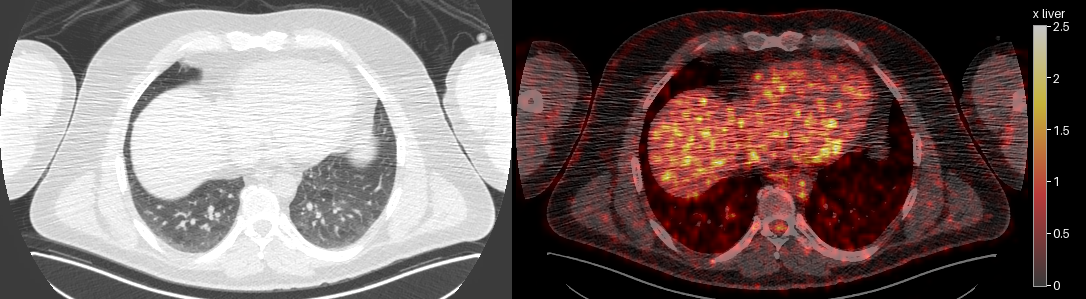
FDG PET/CT, axial slice (lung window); left: CT; right: fused PET/CT.
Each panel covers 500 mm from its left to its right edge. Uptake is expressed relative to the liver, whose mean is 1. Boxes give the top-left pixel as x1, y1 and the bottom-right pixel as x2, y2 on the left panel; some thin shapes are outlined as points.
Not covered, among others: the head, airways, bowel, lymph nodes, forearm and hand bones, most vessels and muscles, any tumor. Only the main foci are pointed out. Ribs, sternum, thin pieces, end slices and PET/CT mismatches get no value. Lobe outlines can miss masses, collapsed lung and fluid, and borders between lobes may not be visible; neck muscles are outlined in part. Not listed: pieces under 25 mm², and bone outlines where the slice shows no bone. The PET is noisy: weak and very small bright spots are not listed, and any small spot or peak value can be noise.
Lower chest and upper abdomen.
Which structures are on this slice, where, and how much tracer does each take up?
Structures:
- Liver: x1=133 y1=95 x2=220 y2=191; mean uptake on this slice 1.1 times the whole liver's mean
- Left lower lobe: x1=288 y1=153 x2=395 y2=249; mean uptake 0.3 times the liver's
- Right lower lobe: x1=124 y1=129 x2=244 y2=252; mean uptake 0.4 times the liver's
- Right middle lobe: outline 183,56 203,66 205,75 200,88 166,92 143,110 132,128 127,128 133,107 147,86; mean uptake 0.2 times the liver's
- Left upper lobe: x1=342 y1=101 x2=395 y2=155; mean uptake 0.2 times the liver's
- Myocardium: outline 326,65 342,68 353,82 356,91 353,115 344,136 330,152 319,158 298,159 291,151 308,150 322,142 345,110 348,87 343,77 329,72 315,79 302,101 283,122 279,139 272,132 271,122 301,80; mean uptake 0.8 times the liver's
- Left atrium: x1=274 y1=145 x2=287 y2=153
- Right atrium: x1=218 y1=99 x2=265 y2=155; mean uptake 0.9 times the liver's
- Left ventricle: x1=280 y1=73 x2=347 y2=150; mean uptake 0.8 times the liver's
- Right ventricle: x1=235 y1=59 x2=322 y2=126; mean uptake 0.8 times the liver's
- Aorta: x1=272 y1=173 x2=297 y2=197; mean uptake 0.8 times the liver's
- Inferior vena cava: x1=230 y1=153 x2=258 y2=166
- Left deep back muscles: x1=266 y1=242 x2=308 y2=269; mean uptake 0.2 times the liver's
- Right deep back muscles: x1=223 y1=241 x2=257 y2=270; mean uptake 0.2 times the liver's
- Left humerus: x1=496 y1=89 x2=510 y2=111; mean uptake 0.4 times the liver's
- Right humerus: x1=2 y1=89 x2=27 y2=112; mean uptake 0.2 times the liver's
- Sternum: x1=243 y1=35 x2=270 y2=49
- Vertebrae (parts of two levels): x1=269 y1=194 x2=277 y2=212 and x1=246 y1=213 x2=280 y2=235 and x1=281 y1=236 x2=294 y2=247 and x1=254 y1=239 x2=271 y2=250
- Right ribs: x1=127 y1=71 x2=156 y2=107 and x1=115 y1=157 x2=125 y2=190 and outline 239,217 243,218 245,225 233,243 216,257 198,262 198,258 212,251 227,238 and x1=135 y1=221 x2=160 y2=250
- Left ribs: x1=357 y1=65 x2=385 y2=99 and x1=397 y1=134 x2=404 y2=164 and x1=386 y1=188 x2=400 y2=218 and outline 282,215 316,248 332,253 355,247 360,249 347,260 323,260 309,255 282,229